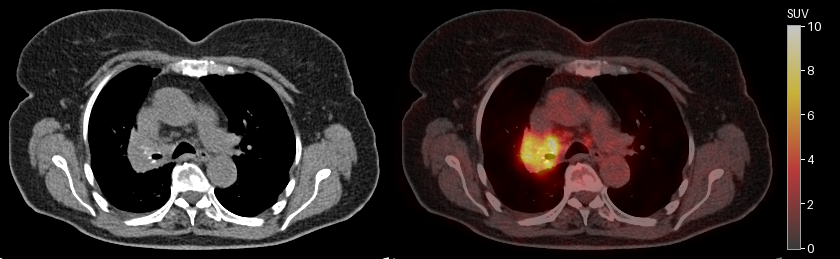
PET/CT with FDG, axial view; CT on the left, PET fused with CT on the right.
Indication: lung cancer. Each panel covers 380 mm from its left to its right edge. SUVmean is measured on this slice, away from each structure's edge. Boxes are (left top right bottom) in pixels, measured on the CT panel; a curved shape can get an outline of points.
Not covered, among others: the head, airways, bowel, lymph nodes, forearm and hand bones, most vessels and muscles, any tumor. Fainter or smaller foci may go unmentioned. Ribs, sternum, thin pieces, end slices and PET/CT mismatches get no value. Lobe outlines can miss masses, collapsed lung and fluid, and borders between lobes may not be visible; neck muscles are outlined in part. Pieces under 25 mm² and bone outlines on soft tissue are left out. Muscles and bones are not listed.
Thoracic level.
| Structure | Location | Uptake |
|---|---|---|
| lower lobe of the left lung | (214 176 278 215) | mean SUV 0.4 |
| lower lobe of the right lung | (93 154 173 211) | mean SUV 0.6 |
| upper lobe of the left lung | (202 74 295 192) | mean SUV 0.4 |
| upper lobe of the right lung | (90 67 156 166) | mean SUV 0.5 |
| aorta | (157 90 192 124) and (207 154 236 187) | mean SUV 1.7 |
| pulmonary artery | (197 110 232 153) | mean SUV 1.7 |
A focus of increased uptake lies in the right lung field, in or next to the lower lobe of the right lung, at (123 129 175 177); SUV up to 9.0 here.